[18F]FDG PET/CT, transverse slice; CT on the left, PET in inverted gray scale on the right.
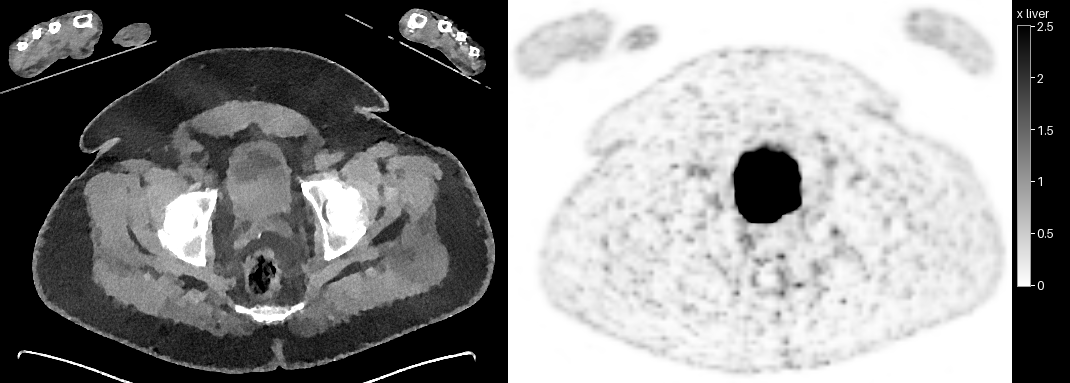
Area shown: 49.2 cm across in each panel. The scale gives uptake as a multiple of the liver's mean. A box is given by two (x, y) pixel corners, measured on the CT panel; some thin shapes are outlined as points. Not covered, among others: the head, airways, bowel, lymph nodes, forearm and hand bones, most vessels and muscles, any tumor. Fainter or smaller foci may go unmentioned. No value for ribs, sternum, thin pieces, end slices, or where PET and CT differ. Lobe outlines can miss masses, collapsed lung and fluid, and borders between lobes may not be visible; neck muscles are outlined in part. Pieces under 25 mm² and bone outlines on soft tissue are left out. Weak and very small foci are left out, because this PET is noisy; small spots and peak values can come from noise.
Pelvic level.
The urinary bladder is at (227, 142)-(290, 218), peak above 2.5 times the liver's mean, the top of the scale. Left external iliac or femoral artery: (330, 152)-(342, 164). Right external iliac or femoral artery at (180, 165)-(189, 173). The left external iliac or femoral vein is at (315, 154)-(329, 170). The right external iliac or femoral vein is at (190, 166)-(203, 179). Left gluteus maximus, outline (430, 240) (436, 241) (445, 255) (445, 270) (436, 281) (411, 293) (363, 308) (332, 327) (310, 331) (301, 325) (307, 309) (333, 286) (352, 275) (385, 265) (397, 255) (414, 251), mean uptake 0.2 times the liver's. Right gluteus maximus, (95, 254)-(237, 333), mean uptake 0.3 times the liver's. Left gluteus medius, (377, 189)-(428, 257), mean uptake 0.3 times the liver's. The right gluteus medius is at (87, 186)-(142, 265), mean uptake 0.3 times the liver's. Left gluteus minimus, outline (390, 181) (396, 185) (396, 214) (371, 244) (358, 253) (380, 219), mean uptake 0.3 times the liver's. Right gluteus minimus (132, 208)-(172, 256): mean uptake 0.2 times the liver's. Left iliopsoas, (340, 152)-(378, 180), mean uptake 0.3 times the liver's. Right iliopsoas, (146, 169)-(188, 194), mean uptake 0.3 times the liver's. The left ilium, acetabulum and superior pubic ramus are at (300, 179)-(366, 259), mean uptake 0.3 times the liver's. Right ilium and acetabulum, (159, 190)-(217, 267), mean uptake 0.4 times the liver's. Sacrum (236, 303)-(303, 321): mean uptake 0.4 times the liver's. The left femur is at (327, 185)-(369, 229), mean uptake 0.1 times the liver's. Right femur: (162, 207)-(193, 238).